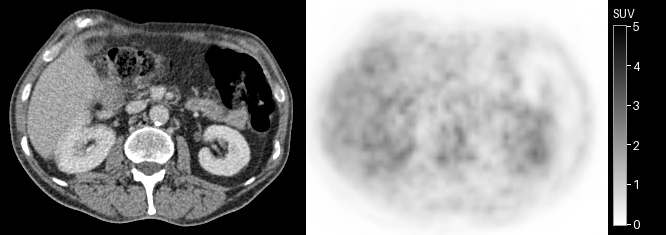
PET/CT with FDG, axial view; left: CT; right: PET, darker meaning more uptake.
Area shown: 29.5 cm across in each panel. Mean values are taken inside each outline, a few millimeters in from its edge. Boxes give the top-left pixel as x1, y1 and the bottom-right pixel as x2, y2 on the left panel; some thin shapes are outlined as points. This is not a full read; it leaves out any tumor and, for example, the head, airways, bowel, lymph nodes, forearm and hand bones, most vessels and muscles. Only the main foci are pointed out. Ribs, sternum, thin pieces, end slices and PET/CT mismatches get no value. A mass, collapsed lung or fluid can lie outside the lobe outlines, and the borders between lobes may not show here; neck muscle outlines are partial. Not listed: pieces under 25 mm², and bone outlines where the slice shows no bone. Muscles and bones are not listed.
Abdominal level.
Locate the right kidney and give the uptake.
At x1=54 y1=113 x2=115 y2=172; mean SUV 1.9.
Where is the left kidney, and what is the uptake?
At x1=199 y1=125 x2=249 y2=175; mean SUV 1.8.
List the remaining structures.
IVC: x1=125 y1=101 x2=146 y2=112
Aorta: x1=148 y1=105 x2=169 y2=124; mean SUV 1.2
Liver: x1=27 y1=39 x2=101 y2=157; mean SUV 1.7